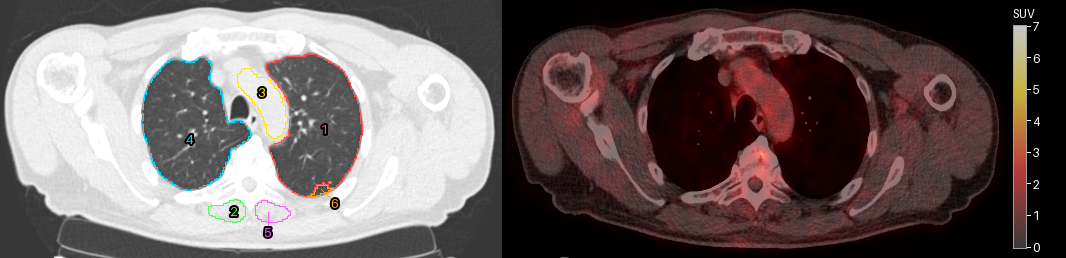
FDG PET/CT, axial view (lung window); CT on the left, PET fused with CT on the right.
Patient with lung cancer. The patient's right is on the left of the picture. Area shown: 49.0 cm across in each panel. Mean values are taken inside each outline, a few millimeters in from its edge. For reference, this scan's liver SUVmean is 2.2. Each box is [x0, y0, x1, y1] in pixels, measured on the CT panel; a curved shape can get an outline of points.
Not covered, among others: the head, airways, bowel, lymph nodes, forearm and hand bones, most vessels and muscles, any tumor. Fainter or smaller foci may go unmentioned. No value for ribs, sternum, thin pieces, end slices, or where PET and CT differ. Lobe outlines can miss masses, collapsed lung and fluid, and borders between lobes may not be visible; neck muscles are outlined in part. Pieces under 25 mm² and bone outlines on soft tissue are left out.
Chest.
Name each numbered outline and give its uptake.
1: left upper lobe, SUVmean about 0.4, well below the liver
2: right deep back muscles, SUVmean about 0.9
3: aorta, SUVmean about 1.5, below the liver
4: right upper lobe, SUVmean about 0.5, well below the liver
5: left deep back muscles, SUVmean about 0.7
6: left lower lobe
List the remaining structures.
Left humerus: [418, 74, 449, 110]; SUVmean about 0.6
Right humerus: [37, 52, 85, 103]; SUVmean about 0.7
Left scapula: outline 391,156 397,160 393,180 364,205 345,214 346,208 358,206 375,190; SUVmean about 0.9
Right scapula: outline 89,91 92,92 92,101 87,114 101,126 115,163 133,187 144,198 155,199 156,204 141,199 117,169 95,152 74,108; SUVmean about 0.7
Sternum: [215, 27, 276, 50]
Vertebrae (parts of two levels): [234, 137, 270, 167] and outline 251,169 262,171 263,184 276,191 282,202 258,198 249,207 237,196 222,204 212,202 221,191 237,182 238,173; SUVmean about 1.5
Right ribs: [181, 29, 216, 59] and [146, 56, 166, 78] and [134, 106, 140, 132] and [143, 163, 157, 184] and outline 228,166 234,177 211,200 178,201 178,194 197,191 220,180
Left ribs: [275, 30, 304, 53] and [311, 43, 336, 62] and [351, 79, 364, 101] and [361, 131, 370, 156] and [266, 168, 280, 187] and [326, 179, 354, 204]